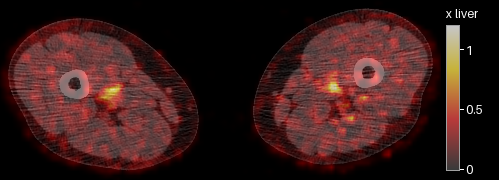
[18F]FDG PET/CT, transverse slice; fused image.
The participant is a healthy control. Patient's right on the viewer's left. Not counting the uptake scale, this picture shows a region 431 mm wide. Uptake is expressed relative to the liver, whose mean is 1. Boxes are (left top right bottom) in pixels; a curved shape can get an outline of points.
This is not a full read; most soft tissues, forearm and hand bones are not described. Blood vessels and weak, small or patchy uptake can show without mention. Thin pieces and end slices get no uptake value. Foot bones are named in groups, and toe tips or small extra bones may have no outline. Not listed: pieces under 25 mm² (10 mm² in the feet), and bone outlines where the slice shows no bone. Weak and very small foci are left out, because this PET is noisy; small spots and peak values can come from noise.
Thigh level.
Left femur, (353 57 384 88), mean uptake 0.2 times the liver's. Right femur (59 69 89 98): mean uptake 0.1 times the liver's.